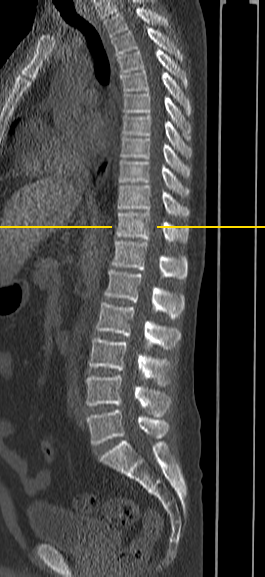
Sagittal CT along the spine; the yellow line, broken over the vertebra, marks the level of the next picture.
The line runs through the body of T11.
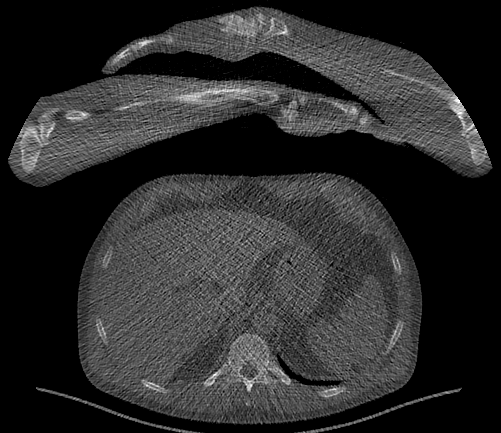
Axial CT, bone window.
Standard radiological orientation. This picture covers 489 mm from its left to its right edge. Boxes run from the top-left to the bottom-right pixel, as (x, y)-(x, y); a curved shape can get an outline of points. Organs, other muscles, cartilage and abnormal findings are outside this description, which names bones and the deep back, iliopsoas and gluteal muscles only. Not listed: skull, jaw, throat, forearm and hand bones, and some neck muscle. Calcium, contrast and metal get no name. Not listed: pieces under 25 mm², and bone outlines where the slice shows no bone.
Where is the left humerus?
At (467, 130)-(486, 164).
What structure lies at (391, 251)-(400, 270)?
Left 8th rib.
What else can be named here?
Right 8th rib: (104, 247)-(112, 266)
Right 9th rib: (96, 319)-(106, 341)
Left deep back muscles: (253, 387)-(309, 409)
Left 11th rib: (269, 361)-(290, 384)
T11 vertebra: (225, 333)-(272, 392)
Right deep back muscles: (182, 385)-(244, 409)
Right 11th rib: (203, 364)-(228, 386)
Left 10th rib: (319, 387)-(344, 397)
Left 9th rib: (388, 321)-(403, 347)
Right humerus: (19, 122)-(43, 171)
Right 10th rib: (142, 379)-(164, 392)